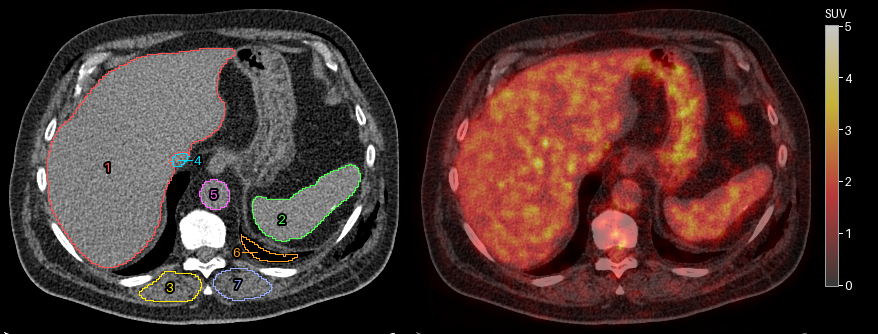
PET/CT with FDG, axial slice; left: CT; right: fused PET/CT.
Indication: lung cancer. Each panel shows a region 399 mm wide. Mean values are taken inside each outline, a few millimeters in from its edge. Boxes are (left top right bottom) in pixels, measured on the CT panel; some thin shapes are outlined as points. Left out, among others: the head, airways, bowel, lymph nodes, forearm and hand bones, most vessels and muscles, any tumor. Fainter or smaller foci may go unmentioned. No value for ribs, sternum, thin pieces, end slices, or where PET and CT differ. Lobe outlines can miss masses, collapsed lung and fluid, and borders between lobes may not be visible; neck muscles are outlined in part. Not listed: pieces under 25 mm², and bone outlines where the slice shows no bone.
Lower chest and upper abdomen.
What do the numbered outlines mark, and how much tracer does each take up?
1: liver, mean SUV 2.0
2: spleen, mean SUV 1.9, similar to the liver
3: right paraspinal muscles, mean SUV 0.7
4: IVC
5: aorta, mean SUV 1.4, below the liver
6: lower lobe of the left lung
7: left paraspinal muscles, mean SUV 0.6
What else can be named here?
Lower lobe of the right lung: outline 182,173 186,174 187,183 174,204 172,221 175,230 171,249 151,269 122,273 146,258 164,236 170,220 168,191 173,179
Stomach with its contents: (230 45 297 186); mean SUV 2.1; in or next to it: SUV up to 4.2 here
Vertebrae (parts of three levels): (181 211 224 249) and (185 258 192 263) and (184 259 223 277) and (205 287 211 293); mean SUV 1.8
Right ribs: (45 117 55 138) and (38 167 44 189) and (51 222 80 260) and (119 276 151 286)
Left ribs: (356 105 364 123) and (367 144 374 164) and (338 205 361 240) and (261 268 297 277)